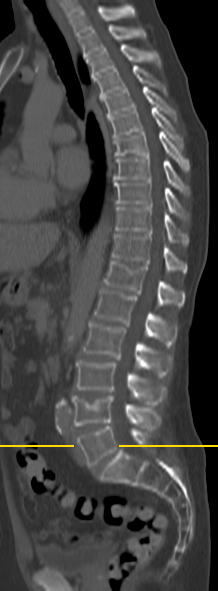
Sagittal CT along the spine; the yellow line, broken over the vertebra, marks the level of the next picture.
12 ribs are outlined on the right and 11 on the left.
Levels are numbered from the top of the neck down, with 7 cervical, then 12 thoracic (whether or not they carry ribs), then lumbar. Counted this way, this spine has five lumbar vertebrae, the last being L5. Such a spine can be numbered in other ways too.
The slice is at L5.
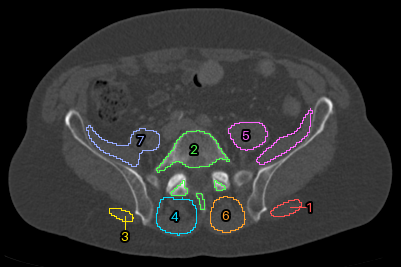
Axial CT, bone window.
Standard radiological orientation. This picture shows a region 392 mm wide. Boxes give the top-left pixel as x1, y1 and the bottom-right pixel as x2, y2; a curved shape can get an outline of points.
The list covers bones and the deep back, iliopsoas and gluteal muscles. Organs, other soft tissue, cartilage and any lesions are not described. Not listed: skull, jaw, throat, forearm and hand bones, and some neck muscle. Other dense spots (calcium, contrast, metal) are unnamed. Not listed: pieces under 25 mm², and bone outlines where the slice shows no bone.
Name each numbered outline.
1: left gluteus maximus
2: L5 vertebra
3: right gluteus maximus
4: right deep back muscles
5: left psoas and iliacus
6: left deep back muscles
7: right iliopsoas
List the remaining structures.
Left ilium: outline 320,96 329,97 332,113 318,135 273,171 264,191 265,210 258,221 254,221 246,209 246,202 253,192 259,168 286,156 305,139
Right ilium: outline 71,108 76,108 88,139 102,153 141,176 145,193 153,205 149,224 143,224 137,215 136,200 125,177 110,162 74,138 65,122 66,113
Sacrum: x1=233 y1=170 x2=252 y2=186 and x1=216 y1=171 x2=229 y2=186 and x1=146 y1=174 x2=159 y2=187
Left gluteus medius: x1=268 y1=120 x2=335 y2=199
Right gluteus medius: outline 63,133 118,173 132,194 132,203 120,203 69,166 62,152